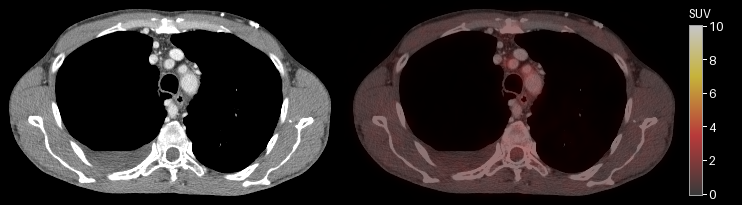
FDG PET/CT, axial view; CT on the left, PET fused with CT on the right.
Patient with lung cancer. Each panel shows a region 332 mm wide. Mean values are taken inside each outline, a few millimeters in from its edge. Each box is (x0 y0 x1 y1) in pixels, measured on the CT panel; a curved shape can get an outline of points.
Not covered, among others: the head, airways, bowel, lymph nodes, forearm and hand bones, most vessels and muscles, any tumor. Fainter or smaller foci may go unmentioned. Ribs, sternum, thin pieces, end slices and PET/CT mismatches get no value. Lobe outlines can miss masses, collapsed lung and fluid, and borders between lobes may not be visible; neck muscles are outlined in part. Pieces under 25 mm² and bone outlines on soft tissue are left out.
Thoracic level.
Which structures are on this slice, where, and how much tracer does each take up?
[{"structure": "right lower lobe", "location": "(92 141 146 167) and (112 108 136 121)", "uptake": "SUVmean about 0.6"}, {"structure": "left upper lobe", "location": "(171 30 280 172)", "uptake": "SUVmean about 0.2"}, {"structure": "right upper lobe", "location": "(57 31 168 150)", "uptake": "SUVmean about 0.1"}, {"structure": "aorta", "location": "(184 78 196 90)"}, {"structure": "left deep back muscles", "location": "(178 170 202 186)", "uptake": "SUVmean about 0.7"}, {"structure": "right deep back muscles", "location": "(140 168 168 186)", "uptake": "SUVmean about 0.7"}, {"structure": "left scapula", "location": "outline 308,117 312,121 300,131 298,144 289,157 268,174 268,182 244,185 245,180 253,182 263,178 270,169 277,166 289,154 297,140 296,125 302,118"}, {"structure": "right scapula", "location": "outline 30,116 41,118 51,151 70,167 91,178 92,181 80,181 73,170 48,150 44,133 29,121"}, {"structure": "sternum", "location": "(154 18 181 32)"}, {"structure": "vertebrae (parts of two levels)", "location": "outline 163,130 169,136 183,131 185,154 202,168 202,175 182,166 158,166 150,174 141,174 143,168 160,154 157,141 and (171 170 176 180)"}, {"structure": "right ribs", "location": "(97 24 123 37) and (52 54 63 70) and (52 104 60 126) and (72 142 89 164) and outline 154,144 155,156 142,167 137,177 109,177 114,173 138,166 149,156"}, {"structure": "left ribs", "location": "(218 27 228 30) and (271 54 283 73) and (281 99 287 121) and (266 134 276 154) and (187 144 196 163) and (226 165 256 180)"}]